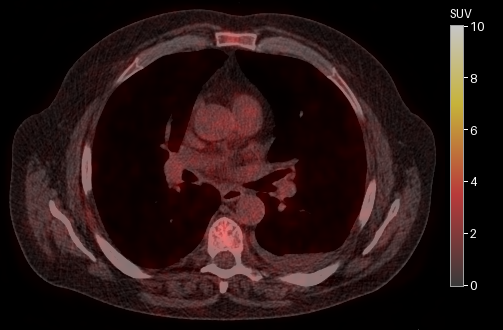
18F-FDG PET/CT, axial view; PET fused with CT.
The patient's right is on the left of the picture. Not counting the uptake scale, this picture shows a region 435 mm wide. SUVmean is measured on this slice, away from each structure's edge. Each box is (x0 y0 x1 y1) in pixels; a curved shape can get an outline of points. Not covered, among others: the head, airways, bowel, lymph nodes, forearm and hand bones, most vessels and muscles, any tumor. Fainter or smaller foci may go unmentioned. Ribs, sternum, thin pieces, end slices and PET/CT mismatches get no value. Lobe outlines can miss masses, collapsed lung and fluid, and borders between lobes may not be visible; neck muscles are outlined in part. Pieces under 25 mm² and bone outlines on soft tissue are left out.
Thoracic level.
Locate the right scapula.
Outline 51,201 69,221 74,234 93,256 93,259 76,245 66,226 52,214 49,206.
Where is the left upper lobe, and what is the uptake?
At (237 52 365 208); SUVmean 0.5.
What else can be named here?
Pulmonary artery: (172 159 204 174) and (281 182 296 195)
Right lower lobe: (92 176 219 266); SUVmean 0.5
Right middle lobe: (92 73 188 177); SUVmean 0.4
Right upper lobe: (137 50 224 114) and (92 170 107 177); SUVmean 0.4
Right deep back muscles: (171 275 217 297); SUVmean 0.8
Aorta: (194 104 230 140) and (235 195 265 225); SUVmean 1.7
Left scapula: outline 396,200 398,200 399,205 395,215 387,223 374,245 364,252
Vertebrae (parts of two levels): (201 218 260 280) and (220 281 227 292); SUVmean 2.5
Left lower lobe: (255 192 357 254); SUVmean 0.6
Left ribs: outline 332,69 344,81 356,99 362,117 355,112 354,107 340,87 328,77 332,74 and (360 182 374 229) and outline 334,264 336,268 321,282 313,285 300,285 278,278 288,275 311,275
Main pulmonary artery: (232 93 262 134); SUVmean 1.8
Right ribs: (117 58 142 83) and (81 146 91 194) and outline 97,236 150,277 134,277 121,271 103,251
Left deep back muscles: (231 278 277 298); SUVmean 0.7
Sternum: (215 32 256 49)